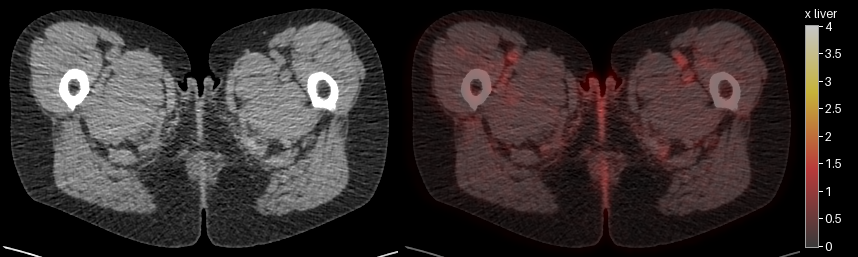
FDG PET/CT, axial slice; left: CT; right: fused PET/CT.
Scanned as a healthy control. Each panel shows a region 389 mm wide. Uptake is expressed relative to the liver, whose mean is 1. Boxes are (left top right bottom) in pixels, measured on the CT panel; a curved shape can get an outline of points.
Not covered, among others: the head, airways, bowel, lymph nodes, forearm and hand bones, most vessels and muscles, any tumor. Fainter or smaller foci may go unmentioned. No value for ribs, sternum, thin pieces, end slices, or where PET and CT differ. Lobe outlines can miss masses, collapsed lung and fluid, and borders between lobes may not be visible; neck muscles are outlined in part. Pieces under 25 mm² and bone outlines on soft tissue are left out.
Level of the upper thighs, below the pelvic bones.
| Structure | Location | Uptake |
|---|---|---|
| left gluteus maximus | (262 124 344 212) | mean uptake 0.2 times the liver's |
| right gluteus maximus | (55 127 150 209) | mean uptake 0.2 times the liver's |
| left femur | (308 71 337 109) | mean uptake 0.3 times the liver's |
| right femur | (59 68 88 109) | mean uptake 0.3 times the liver's |